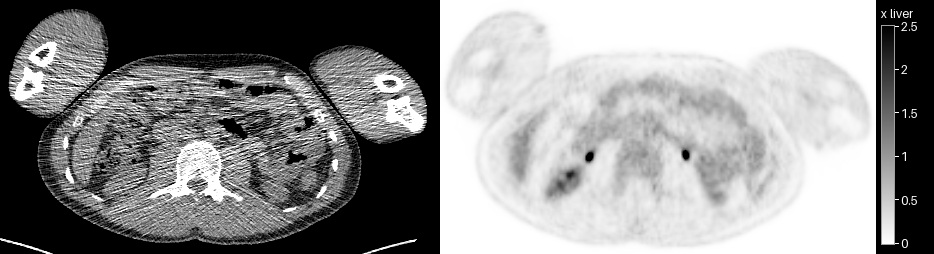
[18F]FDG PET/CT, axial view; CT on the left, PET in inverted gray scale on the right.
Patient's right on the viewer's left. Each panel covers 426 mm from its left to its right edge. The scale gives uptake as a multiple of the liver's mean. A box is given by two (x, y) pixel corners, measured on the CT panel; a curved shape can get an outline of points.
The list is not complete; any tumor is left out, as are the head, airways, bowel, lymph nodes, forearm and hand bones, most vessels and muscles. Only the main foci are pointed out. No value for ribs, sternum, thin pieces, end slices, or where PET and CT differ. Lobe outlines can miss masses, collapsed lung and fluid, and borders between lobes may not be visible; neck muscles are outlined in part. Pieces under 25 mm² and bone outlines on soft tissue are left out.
Abdominal level.
Left kidney: (259, 178)-(287, 202). Right kidney, (102, 164)-(144, 196), mean uptake 1.4 times the liver's. Liver (72, 100)-(120, 185): mean uptake on this slice 0.8 times the whole liver's mean. The aorta is at (204, 126)-(216, 137). The left deep back muscles are at (201, 199)-(277, 234), mean uptake 0.2 times the liver's. The right deep back muscles are at (112, 198)-(193, 234), mean uptake 0.2 times the liver's. The left psoas is at (223, 147)-(248, 186), mean uptake 0.2 times the liver's. Right psoas, (150, 145)-(174, 185), mean uptake 0.2 times the liver's. The vertebra is at (152, 141)-(240, 200), mean uptake 0.8 times the liver's. Right ribs: (64, 138)-(66, 147) and (66, 169)-(71, 181). Left ribs at (318, 115)-(324, 121) and (333, 160)-(336, 169) and (317, 187)-(325, 196).
There is increased uptake outside the named organs at (243, 150)-(248, 159) (peak above 2.5 times the liver's mean, the top of the scale). Uptake is also increased at (146, 152)-(152, 160) (peak above 2.5 times the liver's mean, the top of the scale).